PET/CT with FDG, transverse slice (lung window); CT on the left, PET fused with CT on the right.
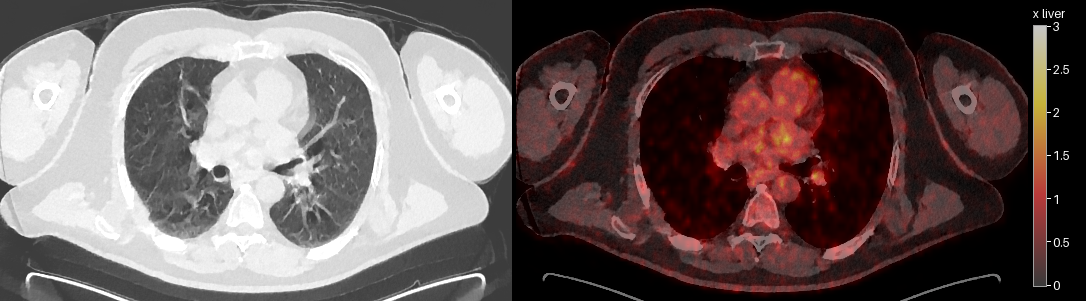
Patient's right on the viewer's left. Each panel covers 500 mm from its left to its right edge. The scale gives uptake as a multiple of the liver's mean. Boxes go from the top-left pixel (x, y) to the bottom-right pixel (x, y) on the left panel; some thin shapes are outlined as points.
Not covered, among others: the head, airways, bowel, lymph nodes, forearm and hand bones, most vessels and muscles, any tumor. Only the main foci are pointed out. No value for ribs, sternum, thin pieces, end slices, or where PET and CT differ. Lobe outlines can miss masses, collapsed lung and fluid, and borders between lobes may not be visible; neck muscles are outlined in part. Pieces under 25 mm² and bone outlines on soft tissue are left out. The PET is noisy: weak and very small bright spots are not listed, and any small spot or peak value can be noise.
The slice passes through the chest.
| Structure | Location | Uptake |
|---|---|---|
| left lower lobe | (270, 179) to (360, 247) | mean uptake 0.3 times the liver's |
| right lower lobe | (143, 169) to (232, 239) | mean uptake 0.3 times the liver's |
| left upper lobe | (288, 53) to (377, 204) | mean uptake 0.2 times the liver's |
| right upper lobe | (124, 56) to (228, 202) | mean uptake 0.2 times the liver's |
| left atrium | (246, 144) to (259, 159) | - |
| aorta | (219, 91) to (255, 124) and (256, 174) to (283, 202) | mean uptake 0.9 times the liver's |
| main pulmonary artery | (254, 67) to (293, 116) | mean uptake 0.9 times the liver's |
| pulmonary artery | (198, 143) to (236, 166) | mean uptake 0.9 times the liver's |
| left deep back muscles | (248, 246) to (293, 269) | mean uptake 0.4 times the liver's |
| right deep back muscles | (198, 243) to (237, 265) | mean uptake 0.5 times the liver's |
| left humerus | (436, 85) to (461, 113) | mean uptake 0.2 times the liver's |
| right humerus | (34, 80) to (59, 108) | mean uptake 0.2 times the liver's |
| right scapula | (96, 218) to (117, 237) | - |
| sternum | (235, 41) to (268, 58) | - |
| vertebra | (226, 186) to (263, 227) and (222, 234) to (263, 251) | mean uptake 0.8 times the liver's |
| right ribs | outline (155, 63) (157, 63) (130, 93) (125, 109) (121, 114) (121, 97) (127, 84) (130, 84) (146, 67) and (117, 163) to (131, 206) and (151, 234) to (188, 249) | - |
| left ribs | outline (329, 50) (359, 67) (367, 75) (373, 88) (366, 85) (365, 81) (353, 69) (334, 59) (329, 54) and (372, 140) to (382, 183) and outline (357, 227) (353, 237) (336, 253) (319, 259) (309, 257) (312, 250) (331, 243) | - |